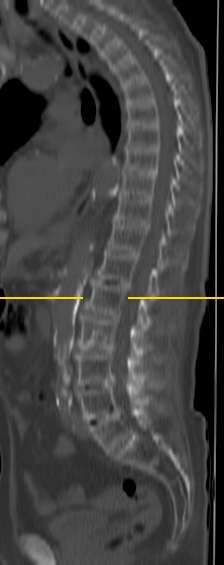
The yellow line on this side view shows where the following axial slice lies.
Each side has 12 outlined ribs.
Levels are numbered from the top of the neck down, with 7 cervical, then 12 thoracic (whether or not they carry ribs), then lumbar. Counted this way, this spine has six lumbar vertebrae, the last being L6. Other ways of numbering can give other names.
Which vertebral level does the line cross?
The line crosses the L2 vertebral body.
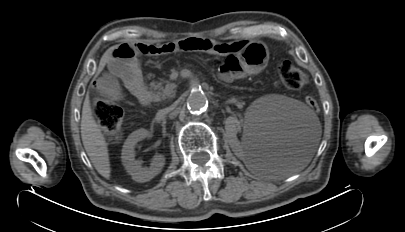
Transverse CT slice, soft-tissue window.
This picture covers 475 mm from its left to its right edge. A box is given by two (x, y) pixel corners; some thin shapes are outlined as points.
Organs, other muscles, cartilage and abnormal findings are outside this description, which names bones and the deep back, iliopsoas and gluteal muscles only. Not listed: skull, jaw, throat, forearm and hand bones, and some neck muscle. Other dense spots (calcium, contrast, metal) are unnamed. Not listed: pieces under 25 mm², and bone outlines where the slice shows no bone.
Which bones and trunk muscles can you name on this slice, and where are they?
The part of L1 is at outline (210, 168) (215, 172) (215, 176) (206, 180) (210, 198) (204, 199) (203, 183) (199, 179) (193, 180) (192, 176) (195, 170) (204, 174). The L2 vertebra is at (165, 122)-(223, 184). The left rib 7 is at (280, 28)-(286, 37). Left rib 8 at (296, 47)-(306, 61). The left rib 9 is at (315, 74)-(321, 84). Left rib 10 at (324, 101)-(328, 111). Left rib 11 at (318, 141)-(326, 154). Left rib 12: (287, 175)-(298, 180). Right rib 8: (87, 59)-(95, 72). Right rib 10 at (74, 109)-(78, 120). Right rib 11 at (81, 152)-(89, 166). Right rib 12: (115, 187)-(127, 192). Left humerus at (365, 135)-(386, 156). The right humerus is at (16, 148)-(46, 176). Left paraspinal muscles: (212, 170)-(269, 201). Right paraspinal muscles: (140, 181)-(200, 207). Left psoas muscle: (225, 130)-(232, 152). Right psoas muscle at (172, 152)-(177, 163).